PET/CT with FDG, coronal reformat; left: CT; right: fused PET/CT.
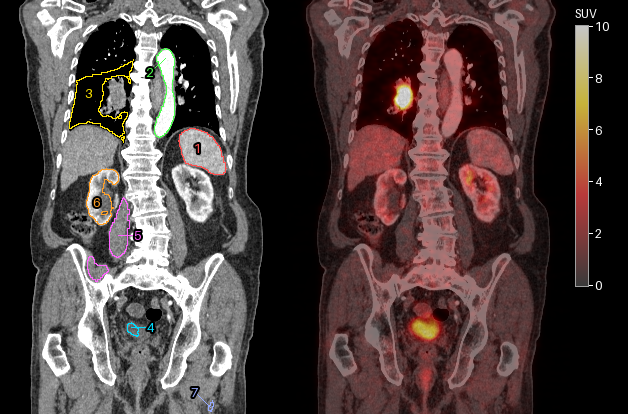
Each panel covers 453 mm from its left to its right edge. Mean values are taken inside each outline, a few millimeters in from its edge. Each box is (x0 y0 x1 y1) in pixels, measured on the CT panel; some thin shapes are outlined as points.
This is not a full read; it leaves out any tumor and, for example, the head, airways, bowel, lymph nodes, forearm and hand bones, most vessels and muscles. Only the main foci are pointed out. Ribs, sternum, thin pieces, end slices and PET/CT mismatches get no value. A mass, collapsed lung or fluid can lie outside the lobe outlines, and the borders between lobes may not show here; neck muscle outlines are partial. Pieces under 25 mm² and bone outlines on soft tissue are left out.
The plane lies in the back part of the trunk.
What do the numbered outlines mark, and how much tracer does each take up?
1: spleen, SUVmean 2.0
2: aorta, SUVmean 2.1
3: right lower lobe, SUVmean 0.7
4: urinary bladder, peak SUV 8.2 in this picture
5: right iliopsoas, SUVmean 0.8
6: right kidney, SUVmean 2.3
7: left gluteus maximus
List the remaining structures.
Left kidney: (172 164 212 221); SUVmean 2.9
Liver: (60 125 116 191); SUVmean 2.3
Left lower lobe: (161 26 218 135); SUVmean 0.7
Left upper lobe: outline 181,23 195,29 195,31 201,38 192,32 185,30 184,28 179,28 178,26 173,25
Right upper lobe: (76 18 135 79); SUVmean 0.8
Left deep back muscles: (154 0 168 13); SUVmean 0.9
Right deep back muscles: (127 0 143 11); SUVmean 1.1
Left gluteus medius: (208 263 243 341); SUVmean 0.8
Right gluteus medius: (41 252 73 335); SUVmean 0.8
Left gluteus minimus: (200 293 207 329)
Right gluteus minimus: (75 280 83 319)
Left psoas: (165 190 185 263); SUVmean 0.8
Left iliacus: (185 265 204 282); SUVmean 1.1
Left ilium, acetabulum and ischium: outline 214,254 221,254 223,260 207,284 200,303 198,312 199,341 195,349 185,358 186,366 176,384 163,388 160,380 168,367 175,336 183,317 182,308 178,301 183,294 186,280 191,288 197,288 204,281 206,265; SUVmean 0.9
Right ilium, acetabulum and ischium: outline 73,243 82,248 84,254 83,268 86,275 93,282 99,283 106,275 108,294 101,308 101,318 106,336 109,364 111,371 115,374 113,384 107,384 100,379 94,369 93,353 79,342 77,336 78,323 83,316 85,307 85,297 81,278 67,249; SUVmean 0.9
Sacrum: (107 267 185 301); SUVmean 1.6
Left clavicle: (202 0 223 7)
Right clavicle: (61 0 83 12); SUVmean 0.8
Left femur: (210 340 231 376); SUVmean 0.5
Right femur: (42 333 69 376); SUVmean 0.4
Left humerus: (238 2 245 10)
Right humerus: (37 8 55 28)
Left scapula: outline 222,8 229,9 235,16 231,22 229,34 229,52 231,54 235,52 237,69 237,94 232,111 230,111 230,75 227,64 226,40 222,32 208,20 208,12 214,14; SUVmean 0.9
Right scapula: (47 12 81 57) and (40 0 60 8); SUVmean 0.9
Vertebrae (parts of 17 levels): (144 0 152 7) and (139 8 158 17) and (152 14 171 26) and (132 16 143 25) and (136 33 155 49) and (135 49 155 64) and (131 62 149 76) and (130 74 148 90) and (131 89 149 103) and (130 102 149 120) and (126 119 151 135) and (125 136 160 153) and (123 154 160 174) and (124 177 162 194) and (128 194 164 215) and (131 213 169 234) and (130 234 169 255) and (127 252 167 268); SUVmean 1.7
Right ribs: (122 14 130 20) and (83 26 94 35) and (135 30 138 36) and (74 42 82 53) and (70 57 76 69) and (68 74 74 86) and (67 91 72 103) and (64 110 68 120) and (61 131 66 142) and (56 154 60 167) and (51 190 53 198)
Left ribs: outline 175,15 183,16 199,23 205,32 197,26 187,22 172,22 168,20 170,17 and (158 31 160 38) and (208 40 215 50) and (211 56 217 66) and (213 71 218 81) and (215 86 219 99) and (216 106 220 118) and (220 128 225 140) and (227 155 231 168) and (229 188 232 197)
Increased uptake in or close to the urinary bladder lies at (123 314 151 339); peak SUV 8.2 in this picture. Increased uptake in or close to the left kidney lies at (178 169 185 184) and (202 187 204 189); highest among them: peak SUV 5.7 in this picture.
There is a focus of increased uptake in the right lung field, in or next to the right lower lobe (peak above SUV 10, the top of the scale), at (105 79 127 113).